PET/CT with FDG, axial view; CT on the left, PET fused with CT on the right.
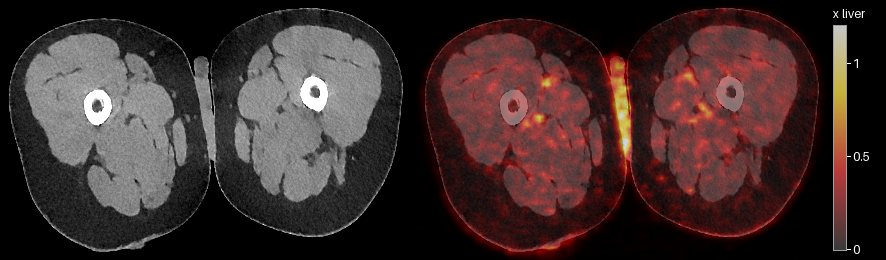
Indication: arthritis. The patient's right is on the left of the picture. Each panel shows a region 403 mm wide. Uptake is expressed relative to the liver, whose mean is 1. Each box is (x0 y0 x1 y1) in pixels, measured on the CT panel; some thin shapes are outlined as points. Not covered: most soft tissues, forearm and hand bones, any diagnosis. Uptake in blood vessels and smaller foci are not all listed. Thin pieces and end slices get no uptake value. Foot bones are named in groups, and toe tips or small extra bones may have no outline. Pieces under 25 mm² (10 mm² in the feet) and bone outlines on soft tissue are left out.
Thigh level.
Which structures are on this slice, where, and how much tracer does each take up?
On this slice:
Left femur: (301 75 328 110); about 0.1 x liver
Right femur: (83 88 111 124); about 0.2 x liver
An area of increased uptake lies between the thighs, covering (199 95 213 153); peak above the display maximum of 1.2 x liver.